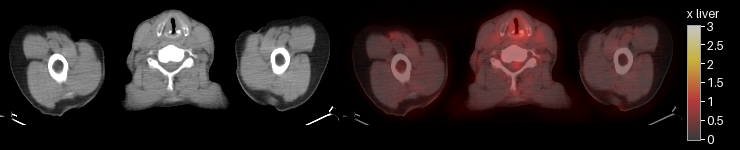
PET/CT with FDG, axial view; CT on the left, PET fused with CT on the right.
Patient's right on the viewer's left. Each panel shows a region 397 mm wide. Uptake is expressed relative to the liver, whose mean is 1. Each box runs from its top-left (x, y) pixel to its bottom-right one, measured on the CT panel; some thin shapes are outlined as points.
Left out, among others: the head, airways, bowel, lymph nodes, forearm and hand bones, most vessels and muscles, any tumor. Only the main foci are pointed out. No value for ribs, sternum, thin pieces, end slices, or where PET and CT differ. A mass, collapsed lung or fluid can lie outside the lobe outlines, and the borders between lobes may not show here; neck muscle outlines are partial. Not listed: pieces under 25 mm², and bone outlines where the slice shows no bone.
Level of the middle cervical spine.
Left deep back muscles (part): (179, 81) to (185, 86). Right deep back muscles (part): (147, 80) to (159, 88). Left humerus (271, 47) to (289, 73): mean uptake 0.3 times the liver's. The right humerus is at (48, 54) to (67, 81), mean uptake 0.4 times the liver's. The cervical vertebrae (parts of two levels) are at (159, 46) to (194, 60) and (158, 53) to (167, 61) and (147, 58) to (192, 75) and (168, 77) to (171, 89).